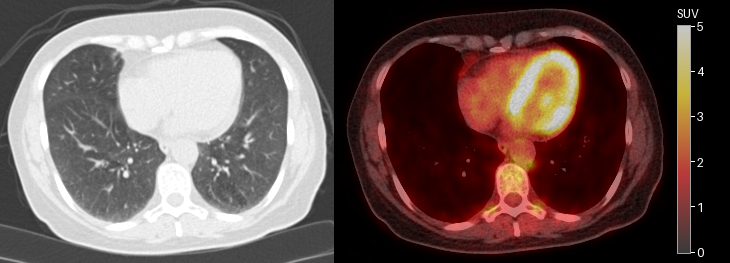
PET/CT with FDG, axial slice (lung window); CT on the left, PET fused with CT on the right.
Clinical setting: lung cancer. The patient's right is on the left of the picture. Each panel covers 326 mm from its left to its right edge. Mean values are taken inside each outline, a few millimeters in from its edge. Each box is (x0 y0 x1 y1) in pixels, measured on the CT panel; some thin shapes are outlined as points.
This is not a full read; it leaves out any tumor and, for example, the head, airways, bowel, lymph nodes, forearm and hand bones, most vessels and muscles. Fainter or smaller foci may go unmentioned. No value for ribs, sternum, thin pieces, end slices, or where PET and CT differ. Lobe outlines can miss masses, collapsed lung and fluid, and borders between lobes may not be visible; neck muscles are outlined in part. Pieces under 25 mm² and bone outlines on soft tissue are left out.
Chest.
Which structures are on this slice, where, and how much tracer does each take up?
On this slice:
Left lower lobe: (191 88 287 213); SUVmean about 0.7
Right lower lobe: (44 97 165 221); SUVmean about 0.6
Right middle lobe: (43 43 123 110); SUVmean about 0.4
Left upper lobe: (217 37 285 102); SUVmean about 0.4
Myocardium: outline 214,51 228,51 236,57 242,70 242,87 239,107 231,124 220,132 206,133 200,128 219,122 231,105 235,71 230,59 223,56 212,59 203,68 193,90 179,103 176,112 172,102 195,66; over SUV 5, where the scale ends
Left atrium: (168 113 197 132); SUVmean about 2.9
Right atrium: (118 80 170 130); SUVmean about 2.1
Left ventricle: (177 57 234 129); SUVmean about 3.3
Right ventricle: (141 49 211 104); SUVmean about 2.4
Aorta: (172 139 197 164); SUVmean about 2.2
Left deep back muscles: (183 214 220 235); SUVmean about 1.5
Right deep back muscles: (135 216 173 238); SUVmean about 1.3
Sternum: (153 45 167 51)
Vertebrae (parts of two levels): (148 163 205 221) and (175 222 180 235); SUVmean about 2.7
Right ribs: (38 66 50 89) and (41 123 48 149) and (55 174 76 210) and (108 222 134 229)
Left ribs: (234 29 257 42) and (283 70 291 89) and (288 120 293 144) and (265 173 282 205) and (217 214 240 221)